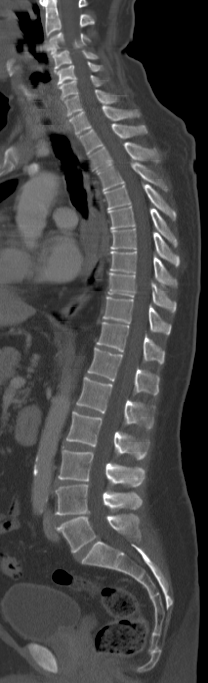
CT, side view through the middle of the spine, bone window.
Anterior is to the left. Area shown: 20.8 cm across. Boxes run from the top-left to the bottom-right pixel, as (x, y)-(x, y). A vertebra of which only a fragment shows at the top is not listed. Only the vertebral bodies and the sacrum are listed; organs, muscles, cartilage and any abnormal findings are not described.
Vertebral levels from the top down:
- C2: (45, 0)-(61, 35) (cut by the top edge)
- C3: (47, 35)-(62, 50)
- C4: (55, 52)-(70, 64)
- C5: (59, 67)-(73, 78)
- C6: (62, 82)-(76, 95)
- C7: (66, 97)-(80, 112)
- T1: (71, 114)-(88, 132)
- T2: (81, 131)-(100, 150)
- T3: (91, 150)-(110, 168)
- T4: (100, 168)-(120, 187)
- T5: (106, 187)-(129, 207)
- T6: (110, 208)-(133, 227)
- T7: (113, 229)-(136, 248)
- T8: (111, 252)-(136, 272)
- T9: (110, 274)-(136, 295)
- T10: (105, 298)-(132, 322)
- T11: (100, 324)-(128, 350)
- T12: (91, 351)-(120, 378)
- L1: (79, 379)-(110, 410)
- L2: (67, 414)-(100, 444)
- L3: (61, 451)-(92, 480)
- L4: (58, 484)-(86, 513)
- L5: (61, 517)-(94, 549)
- Sacrum and coccyx: (81, 535)-(172, 671)